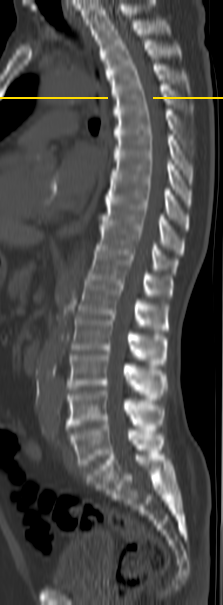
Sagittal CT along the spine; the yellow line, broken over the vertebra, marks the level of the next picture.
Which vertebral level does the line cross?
The line runs through the body of T5.
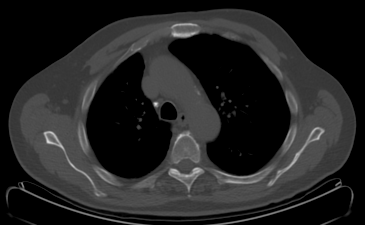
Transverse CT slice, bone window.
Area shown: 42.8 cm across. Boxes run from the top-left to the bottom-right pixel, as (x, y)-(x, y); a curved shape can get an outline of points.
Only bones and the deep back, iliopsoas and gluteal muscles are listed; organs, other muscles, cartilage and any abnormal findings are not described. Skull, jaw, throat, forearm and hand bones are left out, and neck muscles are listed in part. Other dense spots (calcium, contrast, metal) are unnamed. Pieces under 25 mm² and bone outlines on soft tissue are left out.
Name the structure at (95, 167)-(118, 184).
Right 5th rib.
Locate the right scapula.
Outline (45, 131) (51, 131) (57, 136) (69, 160) (89, 176) (103, 195) (95, 193) (89, 179) (68, 162) (60, 147) (46, 142).
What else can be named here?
Left deep back muscles: (193, 177)-(219, 194)
Sternum: (169, 23)-(199, 36)
Left 6th rib: (207, 167)-(272, 183)
Right 6th rib: (141, 171)-(162, 187)
Right 2nd rib: (120, 47)-(136, 60)
Left 4th rib: (286, 92)-(296, 112)
Left 5th rib: (283, 127)-(295, 152)
Right 3rd rib: (82, 84)-(95, 110)
Left 3rd rib: (263, 56)-(281, 78)
Right 4th rib: (78, 126)-(88, 154)
T5 vertebra: (171, 132)-(199, 163) and (168, 168)-(203, 189)
Left scapula: outline (315, 127) (323, 130) (319, 138) (308, 143) (294, 163) (268, 185) (276, 173) (292, 161)
Right deep back muscles: (154, 179)-(184, 195)